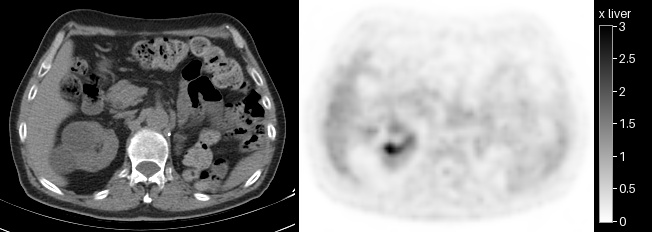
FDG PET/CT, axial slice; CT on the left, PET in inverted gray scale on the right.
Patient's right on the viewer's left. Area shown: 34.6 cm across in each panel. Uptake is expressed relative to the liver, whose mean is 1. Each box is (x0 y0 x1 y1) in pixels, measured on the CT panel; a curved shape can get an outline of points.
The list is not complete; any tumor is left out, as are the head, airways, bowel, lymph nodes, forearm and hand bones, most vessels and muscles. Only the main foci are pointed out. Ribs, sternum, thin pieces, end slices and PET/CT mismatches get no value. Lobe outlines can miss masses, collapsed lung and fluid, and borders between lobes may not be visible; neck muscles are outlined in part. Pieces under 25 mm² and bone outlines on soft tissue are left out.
Abdomen.
Right kidney, (73 121 118 171), mean uptake 1.1 times the liver's. Liver, (27 40 74 185), mean uptake on this slice 0.9 times the whole liver's mean. The pancreas is at (107 80 138 107), mean uptake 0.7 times the liver's. Spleen (223 154 259 189): mean uptake 0.7 times the liver's. The stomach is at (102 62 108 65). Aorta (146 107 168 128): mean uptake 0.8 times the liver's. The inferior vena cava is at (116 111 132 118). The left deep back muscles are at (152 184 194 209), mean uptake 0.4 times the liver's. Right deep back muscles, (98 183 141 208), mean uptake 0.3 times the liver's. The vertebrae (parts of two levels) are at (128 133 167 188) and (144 196 150 202), mean uptake 0.7 times the liver's. Right ribs: (39 63 49 75) and (28 86 36 99) and (19 123 25 140) and (40 179 61 193) and (95 190 107 198). Left ribs at (252 70 262 84) and (263 97 270 108) and (268 125 274 138) and (246 171 260 186) and (195 194 209 199).
Increased uptake in or close to the right kidney lies at (86 144 101 153); peak over 3 x liver, where the scale ends.